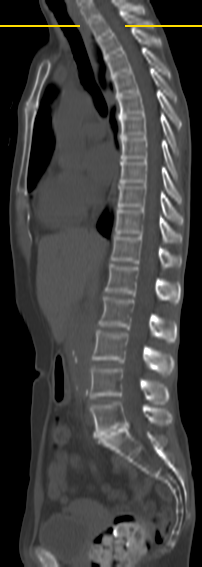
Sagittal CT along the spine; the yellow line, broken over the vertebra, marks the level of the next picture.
The line crosses the T2 vertebral body.
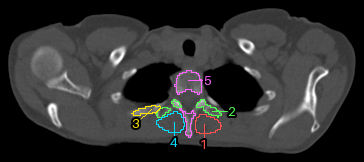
Axial CT, bone window.
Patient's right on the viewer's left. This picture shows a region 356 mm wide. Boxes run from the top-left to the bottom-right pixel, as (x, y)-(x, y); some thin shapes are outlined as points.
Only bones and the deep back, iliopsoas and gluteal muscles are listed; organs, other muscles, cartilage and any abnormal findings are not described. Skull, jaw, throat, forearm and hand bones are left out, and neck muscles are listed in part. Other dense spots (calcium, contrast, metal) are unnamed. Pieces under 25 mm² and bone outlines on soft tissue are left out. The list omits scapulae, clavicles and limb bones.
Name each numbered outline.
1: left deep back muscles
2: T3 vertebra
3: right 3rd rib
4: right deep back muscles
5: T2 vertebra
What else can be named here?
Left 1st rib: (244, 66)-(260, 78)
Left 2nd rib: (265, 91)-(275, 99)
Left 3rd rib: (253, 105)-(267, 115) and (207, 98)-(217, 106)
Right 1st rib: (122, 68)-(137, 78)
Right 2nd rib: (111, 93)-(121, 102)